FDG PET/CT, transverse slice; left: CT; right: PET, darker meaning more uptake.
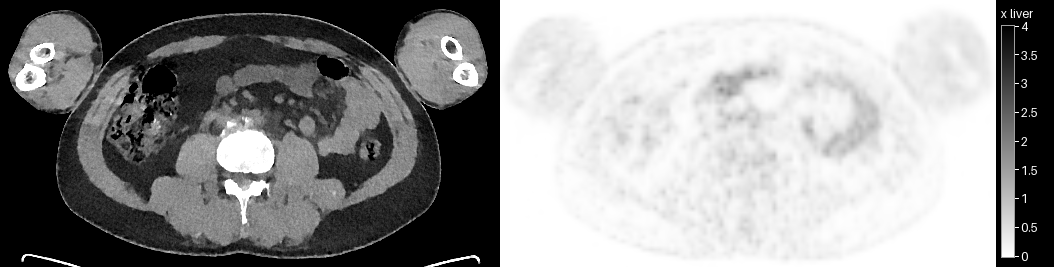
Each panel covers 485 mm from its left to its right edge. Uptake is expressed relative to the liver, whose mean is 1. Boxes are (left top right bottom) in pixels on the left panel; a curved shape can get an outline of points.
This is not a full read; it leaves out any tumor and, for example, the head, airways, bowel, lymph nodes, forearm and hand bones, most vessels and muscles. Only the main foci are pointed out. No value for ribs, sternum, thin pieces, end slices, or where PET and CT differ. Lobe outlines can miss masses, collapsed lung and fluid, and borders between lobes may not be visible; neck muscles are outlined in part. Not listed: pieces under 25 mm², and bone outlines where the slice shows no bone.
Abdominal level.
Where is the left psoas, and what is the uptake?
At (276 135 316 180); mean uptake 0.2 times the liver's.
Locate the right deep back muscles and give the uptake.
At (170 193 239 241); mean uptake 0.3 times the liver's.
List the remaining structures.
Vertebra: (215 137 274 172) and outline 228,181 236,184 240,190 247,190 251,184 262,183 259,194 249,197 245,204 245,225 241,223 240,203 233,194 226,192; mean uptake 0.5 times the liver's
Left deep back muscles: (250 193 316 243); mean uptake 0.2 times the liver's
Aorta: (246 111 260 123)
Right psoas: (177 135 215 178); mean uptake 0.2 times the liver's